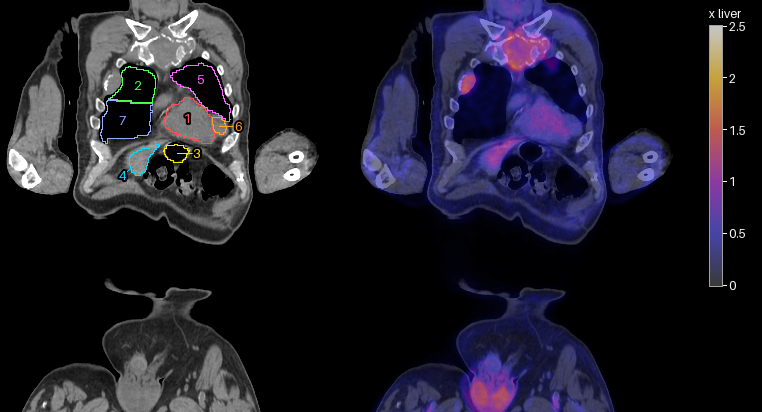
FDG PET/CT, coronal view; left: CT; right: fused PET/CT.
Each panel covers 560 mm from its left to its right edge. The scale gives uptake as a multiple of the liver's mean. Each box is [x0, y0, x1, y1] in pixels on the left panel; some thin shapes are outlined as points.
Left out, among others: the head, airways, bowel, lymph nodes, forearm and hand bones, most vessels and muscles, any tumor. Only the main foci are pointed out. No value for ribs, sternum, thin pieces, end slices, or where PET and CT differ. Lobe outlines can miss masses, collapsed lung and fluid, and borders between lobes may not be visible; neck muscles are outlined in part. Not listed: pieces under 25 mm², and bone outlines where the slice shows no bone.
The plane lies in the front part of the trunk.
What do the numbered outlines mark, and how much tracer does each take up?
1: right ventricle, about 0.8 x liver
2: upper lobe of the right lung, about 0.2 x liver
3: stomach with its contents, about 0.1 x liver
4: liver, here 0.9 times the whole liver's mean
5: upper lobe of the left lung, about 0.2 x liver
6: heart muscle
7: middle lobe of the right lung, about 0.2 x liver
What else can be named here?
Left clavicle: [169, 10, 197, 40]; about 0.6 x liver
Right clavicle: [126, 19, 150, 40]; about 0.5 x liver
Right humerus: [9, 150, 27, 171]; about 0.3 x liver
Sternum: [141, 37, 156, 64] and [167, 37, 171, 40]
Right ribs: [117, 59, 125, 66] and [105, 81, 107, 90] and [96, 98, 105, 109] and [90, 117, 93, 127] and [91, 141, 93, 144]
Left ribs: [202, 51, 207, 59] and [217, 66, 223, 75] and [225, 85, 230, 96] and [232, 104, 237, 116] and [225, 132, 237, 147]
Focal uptake in the chest, near the midline, next to the sternum, at [155, 60, 163, 68]: up to 1.6 x liver. A focus of increased uptake lies in the chest, right of the midline, next to the upper lobe of the right lung, at [108, 82, 113, 91]; up to 1.5 x liver. Focal uptake in the chest, near the midline, next to the sternum, at [155, 35, 159, 39]: up to 1.4 x liver. A focus of increased uptake lies in the chest, near the midline, next to the sternum, at [153, 50, 155, 53]; up to 1.4 x liver. Focal uptake in the chest, right of the midline, at [111, 78, 116, 80]: up to 1.4 x liver.